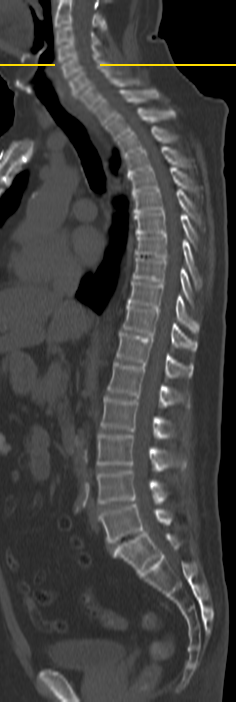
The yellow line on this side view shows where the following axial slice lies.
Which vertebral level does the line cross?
The line runs through the body of C5.
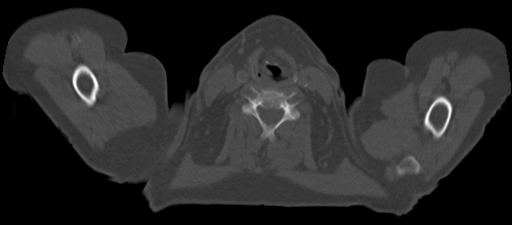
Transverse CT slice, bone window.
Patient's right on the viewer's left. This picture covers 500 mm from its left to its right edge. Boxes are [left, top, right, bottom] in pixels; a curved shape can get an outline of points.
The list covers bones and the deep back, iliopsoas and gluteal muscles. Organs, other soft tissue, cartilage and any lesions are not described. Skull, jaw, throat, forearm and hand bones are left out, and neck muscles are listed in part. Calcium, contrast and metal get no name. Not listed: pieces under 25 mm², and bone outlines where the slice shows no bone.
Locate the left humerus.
At [424, 95, 451, 139].
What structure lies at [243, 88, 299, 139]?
C5 vertebra.
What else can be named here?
Right humerus: [72, 64, 99, 107]
Left scapula: [408, 156, 420, 173] and [397, 168, 404, 174]